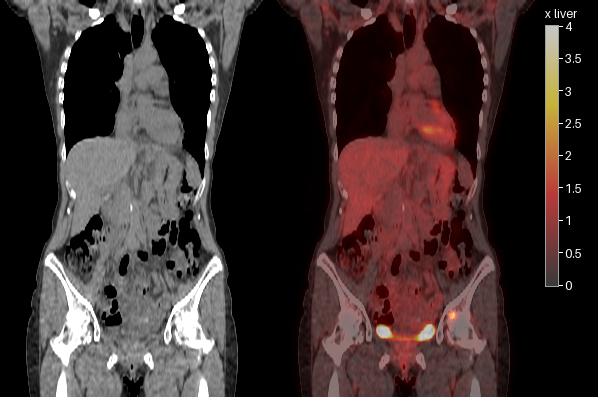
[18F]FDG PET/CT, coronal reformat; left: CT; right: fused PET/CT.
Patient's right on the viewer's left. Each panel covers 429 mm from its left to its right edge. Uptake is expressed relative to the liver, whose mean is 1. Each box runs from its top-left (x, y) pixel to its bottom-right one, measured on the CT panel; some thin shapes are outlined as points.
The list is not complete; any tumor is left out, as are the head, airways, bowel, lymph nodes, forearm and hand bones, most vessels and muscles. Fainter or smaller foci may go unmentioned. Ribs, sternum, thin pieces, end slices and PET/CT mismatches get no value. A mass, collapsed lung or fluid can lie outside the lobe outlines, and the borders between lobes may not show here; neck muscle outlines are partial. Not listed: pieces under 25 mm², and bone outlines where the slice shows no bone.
The plane lies in the middle of the trunk.
Urinary bladder (130, 328) to (156, 340): peak above 4 times the liver's mean, the top of the scale. The liver is at (67, 138) to (137, 233) and (146, 147) to (161, 162), mean uptake on this slice 1.0 times the whole liver's mean. Left lower lobe, (184, 119) to (206, 174), mean uptake 0.2 times the liver's. Right lower lobe, (64, 97) to (113, 152), mean uptake 0.2 times the liver's. The right middle lobe is at (64, 78) to (119, 112), mean uptake 0.2 times the liver's. Left upper lobe, (152, 16) to (211, 121), mean uptake 0.2 times the liver's. Right upper lobe, (64, 16) to (130, 83), mean uptake 0.2 times the liver's. The pancreas is at (109, 184) to (128, 215) and (141, 181) to (154, 199), mean uptake 0.7 times the liver's. The spleen is at (185, 156) to (200, 187), mean uptake 0.6 times the liver's. Stomach, (154, 153) to (181, 193) and (147, 147) to (154, 152), mean uptake 1.0 times the liver's. The myocardium is at outline (160, 106) (163, 106) (164, 109) (171, 109) (171, 112) (178, 116) (181, 128) (181, 140) (178, 143) (160, 143) (154, 137) (149, 137) (147, 133) (146, 128) (150, 128) (157, 138) (164, 138) (165, 141) (173, 141) (176, 137) (174, 119) (170, 115) (166, 115) (165, 112) (160, 112). Left atrium: (138, 109) to (152, 124). Right atrium, (116, 100) to (136, 130), mean uptake 0.7 times the liver's. Left ventricle, (146, 109) to (175, 140), mean uptake 1.3 times the liver's. Aorta, (135, 47) to (156, 68) and (129, 194) to (138, 224) and (138, 94) to (150, 105) and (138, 81) to (144, 90), mean uptake 0.7 times the liver's. Left common iliac artery at (137, 228) to (146, 246). The left iliac artery is at (164, 291) to (169, 299). Right iliac artery at (114, 247) to (126, 262) and (97, 294) to (100, 299). The right common iliac artery is at (130, 228) to (134, 240). The left common iliac vein is at (130, 238) to (138, 246). Left external iliac vein: (165, 297) to (170, 308). The right external iliac vein is at (97, 300) to (101, 308). Inferior vena cava at (116, 128) to (130, 140). Pulmonary artery, (139, 66) to (164, 87), mean uptake 0.7 times the liver's. The left gluteus medius is at (212, 272) to (222, 330), mean uptake 0.3 times the liver's. Right gluteus medius (39, 269) to (55, 337): mean uptake 0.3 times the liver's. Left gluteus minimus (200, 284) to (212, 330): mean uptake 0.3 times the liver's. The right gluteus minimus is at (53, 278) to (66, 330), mean uptake 0.3 times the liver's. Left iliopsoas (166, 272) to (203, 302) and (189, 353) to (197, 365): mean uptake 0.3 times the liver's. Right iliopsoas, (67, 259) to (104, 305), mean uptake 0.3 times the liver's. Left ilium and acetabulum outline (214, 256) (219, 259) (221, 268) (220, 271) (215, 271) (204, 284) (196, 306) (196, 321) (184, 321) (179, 327) (171, 327) (170, 340) (165, 343) (164, 331) (174, 306) (194, 290): mean uptake 0.7 times the liver's. The left inferior pubic (ischiopubic) ramus is at (144, 353) to (153, 368). Right ilium and acetabulum outline (48, 253) (52, 253) (58, 259) (59, 265) (68, 278) (71, 287) (84, 300) (87, 300) (91, 306) (99, 328) (99, 340) (94, 340) (93, 327) (83, 324) (82, 321) (68, 321) (67, 294) (64, 284) (56, 272) (52, 271) (48, 265) (45, 265): mean uptake 0.4 times the liver's. Right inferior pubic (ischiopubic) ramus at (108, 353) to (117, 368). Left clavicle: (175, 6) to (184, 15). Right clavicle: (89, 9) to (99, 18). Left femur (175, 322) to (213, 358) and (198, 375) to (208, 396): mean uptake 0.3 times the liver's. Right femur (51, 319) to (90, 396): mean uptake 0.3 times the liver's. Vertebra: (134, 0) to (140, 2). Right ribs: (94, 19) to (102, 24) and (75, 31) to (80, 40) and (65, 47) to (69, 58) and (61, 63) to (66, 74) and (59, 78) to (63, 90) and (59, 94) to (63, 102) and (61, 113) to (63, 127) and (62, 147) to (64, 158). The left ribs are at (174, 16) to (183, 24) and (198, 28) to (203, 37) and (206, 44) to (211, 52) and (209, 59) to (214, 68) and (212, 75) to (215, 83) and (210, 91) to (214, 102) and (206, 113) to (210, 127) and (204, 144) to (208, 158).
On PET there is increased uptake at (130, 338) to (134, 340) and (140, 325) to (162, 340), in or next to the urinary bladder (highest among them: peak above 4 times the liver's mean, the top of the scale).
There is increased uptake at (104, 325) to (122, 337) (peak above 4 times the liver's mean, the top of the scale).